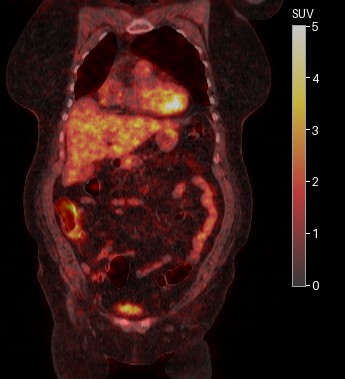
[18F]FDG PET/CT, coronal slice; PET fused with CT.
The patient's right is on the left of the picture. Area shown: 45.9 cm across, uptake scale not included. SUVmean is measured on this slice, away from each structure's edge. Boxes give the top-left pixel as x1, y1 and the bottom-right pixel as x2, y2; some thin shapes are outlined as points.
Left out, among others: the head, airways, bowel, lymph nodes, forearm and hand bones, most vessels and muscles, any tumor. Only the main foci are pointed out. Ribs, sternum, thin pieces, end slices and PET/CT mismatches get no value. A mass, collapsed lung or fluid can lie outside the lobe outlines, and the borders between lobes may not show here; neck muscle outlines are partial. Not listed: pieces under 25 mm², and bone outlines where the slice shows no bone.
The plane lies in the front part of the trunk.
Structures:
Urinary bladder: x1=119 y1=306 x2=141 y2=314; peak SUV 4.3 in this picture
Gallbladder: x1=77 y1=161 x2=94 y2=181; SUVmean about 1.8, below the liver
Liver: x1=62 y1=98 x2=176 y2=185; SUVmean about 2.4
Right middle lobe: x1=74 y1=75 x2=105 y2=98; SUVmean about 0.4, well below the liver
Left upper lobe: x1=131 y1=28 x2=208 y2=104; SUVmean about 0.3, well below the liver
Right upper lobe: x1=77 y1=34 x2=115 y2=78; SUVmean about 0.4, well below the liver
Pancreas: x1=135 y1=156 x2=146 y2=168 and x1=148 y1=156 x2=151 y2=158
Stomach: x1=156 y1=129 x2=177 y2=151 and x1=118 y1=156 x2=137 y2=168; SUVmean about 1.8, below the liver
Myocardium: x1=145 y1=81 x2=188 y2=115; SUVmean about 2.4, similar to the liver
Right atrium: x1=98 y1=73 x2=121 y2=104; SUVmean about 1.6, below the liver
Left ventricle: x1=157 y1=86 x2=184 y2=110; SUVmean about 3.7, above the liver
Right ventricle: x1=118 y1=66 x2=158 y2=113; SUVmean about 1.3, below the liver
Pulmonary artery: x1=136 y1=60 x2=150 y2=68
Left pubic bone near the pubic tubercle: x1=141 y1=319 x2=148 y2=325
Right pubic bone near the pubic tubercle: x1=115 y1=319 x2=125 y2=324
Sternum: x1=127 y1=19 x2=151 y2=33
Right ribs: x1=100 y1=32 x2=105 y2=38 and x1=82 y1=53 x2=87 y2=59 and x1=74 y1=66 x2=78 y2=72 and x1=70 y1=84 x2=73 y2=91 and x1=67 y1=99 x2=71 y2=106 and x1=63 y1=114 x2=66 y2=119 and x1=60 y1=133 x2=62 y2=142
Left ribs: x1=176 y1=30 x2=186 y2=37 and x1=195 y1=47 x2=201 y2=53 and x1=203 y1=62 x2=207 y2=67 and x1=206 y1=79 x2=209 y2=85 and x1=209 y1=98 x2=213 y2=102 and x1=212 y1=113 x2=216 y2=119 and x1=216 y1=133 x2=218 y2=142 and x1=213 y1=154 x2=218 y2=162
Increased uptake in or close to the urinary bladder lies at x1=123 y1=308 x2=127 y2=309; peak SUV 4.3 in this picture.
There is also increased uptake at x1=71 y1=206 x2=74 y2=211 (peak SUV 4.4 in this picture), outside the named organs.